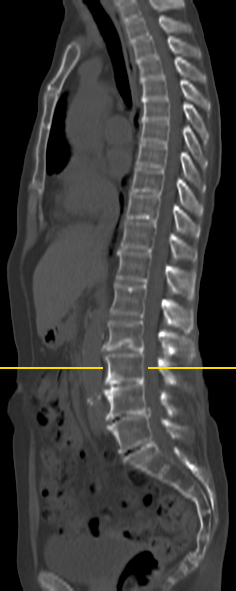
The yellow line on this side view shows where the following axial slice lies.
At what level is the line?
The line runs through the body of L3.
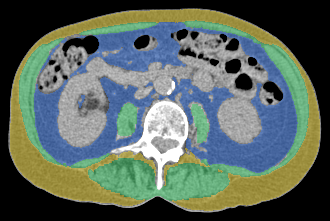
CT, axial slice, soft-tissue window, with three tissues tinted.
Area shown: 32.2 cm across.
Body composition at L3:
Blue: visceral fat, 128 cm²
Yellow: subcutaneous fat, 108 cm²
Green: skeletal muscle, 95 cm²